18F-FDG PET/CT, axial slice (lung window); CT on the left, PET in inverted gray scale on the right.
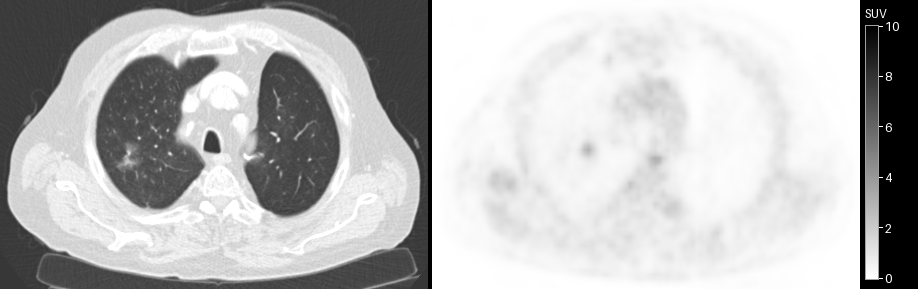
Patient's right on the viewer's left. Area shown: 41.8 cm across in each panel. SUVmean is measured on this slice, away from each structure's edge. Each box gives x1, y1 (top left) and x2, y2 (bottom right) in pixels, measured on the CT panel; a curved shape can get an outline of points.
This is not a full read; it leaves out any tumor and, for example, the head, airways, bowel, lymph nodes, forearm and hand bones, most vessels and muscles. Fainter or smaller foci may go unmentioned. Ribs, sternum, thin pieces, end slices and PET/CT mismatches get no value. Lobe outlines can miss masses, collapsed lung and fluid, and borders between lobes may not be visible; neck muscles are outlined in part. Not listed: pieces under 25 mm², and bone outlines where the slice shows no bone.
Thoracic level.
Left upper lobe x1=244 y1=53 x2=339 y2=216: SUVmean about 0.2. Right upper lobe x1=95 y1=56 x2=217 y2=209: SUVmean about 0.4. Left deep back muscles, x1=224 y1=222 x2=260 y2=247, SUVmean about 0.7. Right deep back muscles x1=178 y1=219 x2=216 y2=246: SUVmean about 0.9. Left scapula: outline 368,193 374,194 376,198 369,203 360,204 352,219 332,232 309,239 303,245 303,252 295,251 307,238 331,229 337,221 341,223 348,219 354,211 358,198. Right scapula at outline 57,181 71,182 83,208 101,223 120,232 140,232 147,234 147,237 128,240 117,249 109,248 116,238 114,232 87,214 79,206 76,194 70,189 60,189. Sternum at x1=189 y1=31 x2=235 y2=54. Vertebrae (parts of two levels) x1=203 y1=166 x2=239 y2=195 and x1=224 y1=200 x2=254 y2=224 and x1=201 y1=202 x2=213 y2=209 and x1=200 y1=207 x2=211 y2=212 and x1=184 y1=213 x2=202 y2=222: SUVmean about 1.3. Right ribs at x1=124 y1=50 x2=137 y2=62 and outline 87,148 91,148 96,154 97,161 102,168 102,181 105,183 108,192 104,190 92,170 and x1=135 y1=208 x2=187 y2=222. Left ribs at x1=287 y1=45 x2=297 y2=53 and x1=332 y1=88 x2=348 y2=124 and x1=331 y1=160 x2=347 y2=198 and x1=241 y1=196 x2=261 y2=220.
A focus of increased uptake lies in the chest, near the midline, next to the spine, at x1=219 y1=156 x2=228 y2=163; peak SUV 3.1 in this picture. A focus of increased uptake lies in the right lung field, in or next to the right upper lobe, at x1=153 y1=146 x2=157 y2=152; peak SUV 2.9 in this picture.